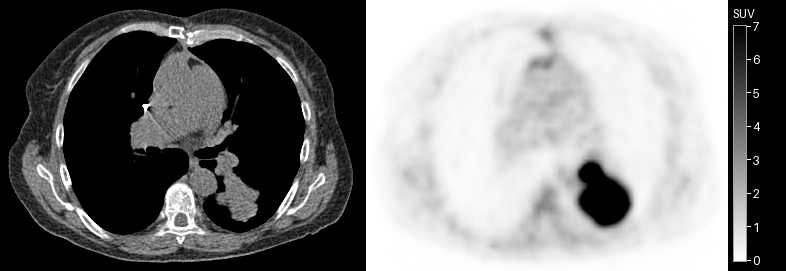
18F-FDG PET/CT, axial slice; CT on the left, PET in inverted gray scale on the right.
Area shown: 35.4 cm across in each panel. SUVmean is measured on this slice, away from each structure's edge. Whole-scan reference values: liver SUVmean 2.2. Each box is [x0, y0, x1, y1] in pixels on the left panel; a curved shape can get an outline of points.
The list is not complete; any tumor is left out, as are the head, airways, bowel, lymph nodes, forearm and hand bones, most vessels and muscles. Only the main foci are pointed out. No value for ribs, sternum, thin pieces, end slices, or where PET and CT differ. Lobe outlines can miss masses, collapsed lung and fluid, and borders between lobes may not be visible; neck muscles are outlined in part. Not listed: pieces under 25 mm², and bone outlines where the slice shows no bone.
Thoracic level.
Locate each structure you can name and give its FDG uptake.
| Structure | Location | Uptake |
|---|---|---|
| lower lobe of the left lung | [239, 144, 300, 223] and [204, 200, 225, 228] and [201, 161, 211, 166] | mean SUV 0.4, well below the liver |
| lower lobe of the right lung | [72, 149, 188, 233] | mean SUV 0.3, well below the liver |
| upper lobe of the left lung | [192, 40, 303, 157] | mean SUV 0.3, well below the liver |
| upper lobe of the right lung | [64, 32, 174, 177] | mean SUV 0.3, well below the liver |
| aorta | [155, 63, 189, 103] and [190, 167, 217, 196] | mean SUV 1.7, below the liver |
| pulmonary artery | [135, 66, 221, 145] and [224, 155, 237, 168] | mean SUV 1.5, below the liver |
| left paraspinal muscles | [185, 235, 221, 248] | mean SUV 1.6 |
| right paraspinal muscles | [145, 235, 177, 249] | mean SUV 1.8 |
| left scapula | [288, 174, 324, 213] | - |
| right scapula | [37, 165, 73, 209] | - |
| vertebrae (parts of two levels) | [152, 184, 209, 237] and [178, 237, 183, 242] | mean SUV 2.6 |
| right ribs | [68, 63, 86, 91] and [56, 126, 63, 146] and [61, 166, 71, 189] and [78, 209, 109, 237] | - |
| left ribs | [278, 58, 297, 82] and [301, 103, 309, 120] and [299, 140, 308, 162] and [276, 184, 297, 219] | - |
Increased uptake in the left lung field, in or next to the lower lobe of the left lung covers [210, 160, 266, 228] (peak above the display maximum of SUV 7).